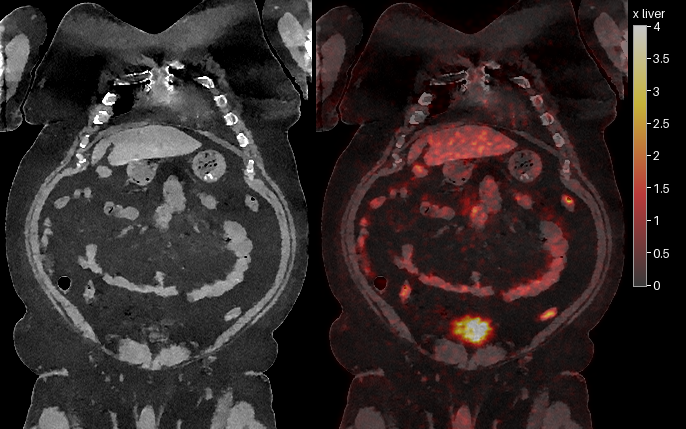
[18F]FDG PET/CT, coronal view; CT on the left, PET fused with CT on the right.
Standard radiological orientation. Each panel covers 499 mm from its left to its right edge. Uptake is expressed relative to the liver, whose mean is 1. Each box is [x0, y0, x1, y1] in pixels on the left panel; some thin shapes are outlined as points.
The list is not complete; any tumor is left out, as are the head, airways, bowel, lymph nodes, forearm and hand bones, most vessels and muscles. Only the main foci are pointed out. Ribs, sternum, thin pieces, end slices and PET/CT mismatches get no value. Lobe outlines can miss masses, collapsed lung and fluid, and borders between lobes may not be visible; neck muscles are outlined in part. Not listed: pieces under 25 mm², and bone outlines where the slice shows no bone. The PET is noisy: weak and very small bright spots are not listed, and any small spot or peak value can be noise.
The plane lies in the front part of the trunk.
[{"structure": "liver", "location": "[91, 124, 200, 164]", "uptake": "here 1.0 times the whole liver's mean"}, {"structure": "right middle lobe", "location": "[114, 93, 131, 112]"}, {"structure": "stomach", "location": "[192, 149, 225, 180] and [126, 158, 156, 184]", "uptake": "mean uptake 0.4 times the liver's"}, {"structure": "left humerus", "location": "[306, 40, 311, 53]"}, {"structure": "right ribs", "location": "[102, 93, 114, 104] and [93, 118, 98, 123]"}, {"structure": "left ribs", "location": "[205, 78, 213, 88] and [214, 95, 226, 104] and [224, 113, 236, 124] and [240, 134, 246, 140]"}]
There is increased uptake outside the named organs at [228, 311, 237, 317] and [250, 199, 254, 202] (highest among them: peak uptake 2.8 times the liver's mean). Uptake is also increased at [138, 316, 174, 343] (peak above 4 times the liver's mean, the top of the scale).